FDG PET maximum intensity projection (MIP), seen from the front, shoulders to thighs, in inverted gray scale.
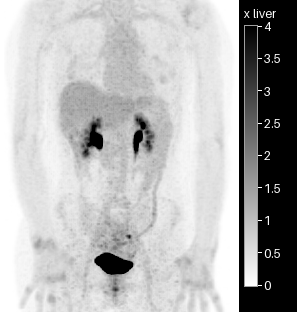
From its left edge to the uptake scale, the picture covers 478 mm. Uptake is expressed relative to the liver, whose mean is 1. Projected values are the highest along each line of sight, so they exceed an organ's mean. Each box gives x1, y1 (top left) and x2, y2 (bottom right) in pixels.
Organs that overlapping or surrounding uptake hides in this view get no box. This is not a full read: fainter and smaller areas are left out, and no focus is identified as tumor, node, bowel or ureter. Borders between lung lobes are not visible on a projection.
| Structure | Location | Uptake |
|---|---|---|
| heart | x1=103 y1=52 x2=162 y2=99 | peak uptake 1.3 times the liver's mean |
| liver | x1=61 y1=75 x2=158 y2=141 | projected value about 1.3 x the liver's mean |
| left kidney | x1=132 y1=106 x2=165 y2=159 | peak above 4 times the liver's mean, the top of the scale |
| right kidney | x1=76 y1=111 x2=110 y2=165 | peak above 4 times the liver's mean, the top of the scale |
| urinary bladder | x1=93 y1=250 x2=136 y2=277 | peak above 4 times the liver's mean, the top of the scale |
Further areas of uptake project over the abdomen or pelvis at x1=111 y1=285 x2=119 y2=292 and x1=125 y1=234 x2=131 y2=239; brightest of these: peak uptake 3.8 times the liver's mean.